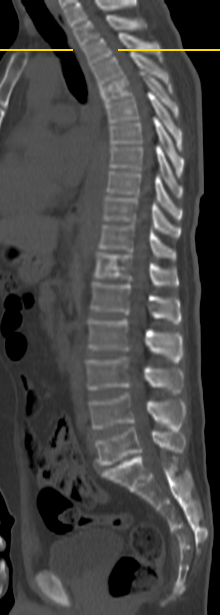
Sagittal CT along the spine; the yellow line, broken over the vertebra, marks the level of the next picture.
Level: T3.
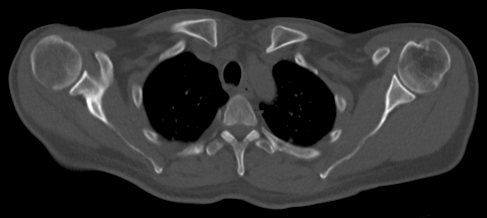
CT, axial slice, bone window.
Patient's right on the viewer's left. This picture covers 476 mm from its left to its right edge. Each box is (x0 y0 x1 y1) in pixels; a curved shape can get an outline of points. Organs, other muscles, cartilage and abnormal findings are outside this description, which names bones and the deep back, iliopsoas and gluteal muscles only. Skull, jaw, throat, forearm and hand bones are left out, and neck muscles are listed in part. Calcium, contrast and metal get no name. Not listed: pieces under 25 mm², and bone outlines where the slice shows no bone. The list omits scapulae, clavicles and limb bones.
| Structure | Location |
|---|---|
| T3 vertebra | (223 95 256 125) and outline 221,135 232,137 238,143 242,143 245,138 242,174 238,173 237,155 232,145 |
| part of T4 | (257 140 272 153) and (206 141 222 154) and (246 131 259 137) and (221 131 232 136) |
| left 1st rib | (295 54 317 74) |
| left 2nd rib | (335 95 345 111) |
| left 3rd rib | (330 129 340 142) |
| left 4th rib | outline 261,128 280,141 297,148 314,149 319,154 301,157 278,150 267,139 |
| right 1st rib | (158 41 183 60) |
| right 2nd rib | (132 86 142 107) |
| right 3rd rib | (144 129 159 144) |
| right 4th rib | (181 144 203 154) |
| left deep back muscles | (246 148 276 176) |
| right deep back muscles | (203 148 234 174) |